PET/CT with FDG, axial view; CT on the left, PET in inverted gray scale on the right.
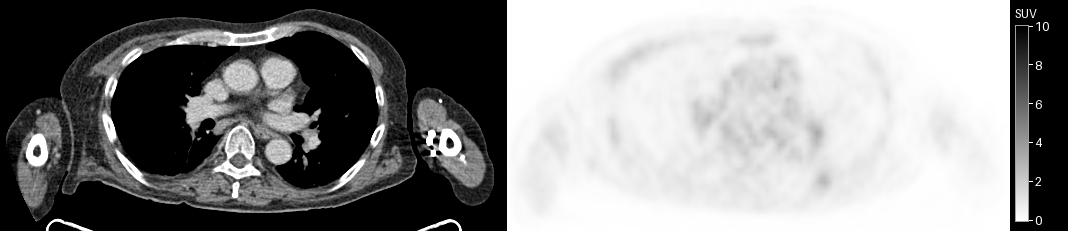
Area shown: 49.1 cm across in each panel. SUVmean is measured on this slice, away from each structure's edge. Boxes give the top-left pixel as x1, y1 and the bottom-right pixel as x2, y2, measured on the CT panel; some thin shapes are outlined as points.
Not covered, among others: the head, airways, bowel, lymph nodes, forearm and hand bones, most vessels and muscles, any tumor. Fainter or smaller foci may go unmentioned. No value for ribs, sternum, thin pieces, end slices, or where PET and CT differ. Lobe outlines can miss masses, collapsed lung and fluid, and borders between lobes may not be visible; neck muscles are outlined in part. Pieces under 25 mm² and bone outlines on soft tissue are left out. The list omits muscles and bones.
The slice passes through the chest.
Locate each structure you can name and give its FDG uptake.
Structures:
- Left lower lobe: x1=277 y1=136 x2=368 y2=187; SUVmean about 0.9
- Right lower lobe: x1=121 y1=122 x2=217 y2=176; SUVmean about 0.7
- Left upper lobe: x1=268 y1=33 x2=376 y2=139; SUVmean about 0.5
- Right upper lobe: x1=112 y1=45 x2=237 y2=141; SUVmean about 0.5
- Aorta: x1=223 y1=62 x2=257 y2=92 and x1=264 y1=139 x2=291 y2=164; SUVmean about 1.6
- Pulmonary artery: x1=260 y1=59 x2=294 y2=87 and x1=189 y1=104 x2=234 y2=121 and x1=308 y1=134 x2=320 y2=149; SUVmean about 1.7